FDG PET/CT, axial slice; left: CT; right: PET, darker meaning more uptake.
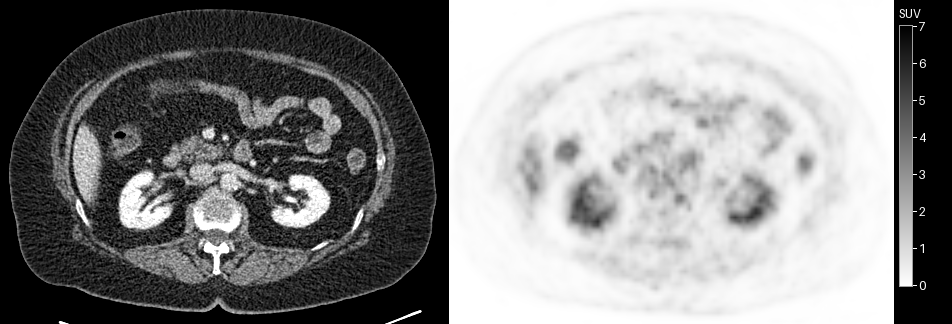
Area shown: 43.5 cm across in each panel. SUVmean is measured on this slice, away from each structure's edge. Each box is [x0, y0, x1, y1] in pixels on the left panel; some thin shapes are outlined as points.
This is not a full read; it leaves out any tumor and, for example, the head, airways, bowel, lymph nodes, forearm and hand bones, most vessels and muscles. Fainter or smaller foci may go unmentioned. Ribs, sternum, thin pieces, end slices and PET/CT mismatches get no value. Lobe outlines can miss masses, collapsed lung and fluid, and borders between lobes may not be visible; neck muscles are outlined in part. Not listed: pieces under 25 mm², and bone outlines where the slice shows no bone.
The slice passes through the abdomen.
[{"structure": "left kidney", "location": "[272, 175, 329, 226]", "uptake": "SUVmean 3.7"}, {"structure": "right kidney", "location": "[119, 172, 171, 228]", "uptake": "SUVmean 4.1"}, {"structure": "liver", "location": "[73, 124, 100, 202]"}, {"structure": "pancreas", "location": "[181, 136, 219, 159]", "uptake": "SUVmean 2.1"}, {"structure": "aorta", "location": "[220, 173, 239, 189]", "uptake": "SUVmean 1.9"}, {"structure": "inferior vena cava", "location": "[190, 163, 212, 180]", "uptake": "SUVmean 2.4"}, {"structure": "left deep back muscles", "location": "[223, 249, 295, 285]", "uptake": "SUVmean 0.9"}, {"structure": "right deep back muscles", "location": "[132, 250, 209, 282]", "uptake": "SUVmean 0.9"}, {"structure": "left psoas", "location": "[243, 218, 246, 232]"}, {"structure": "right psoas", "location": "[186, 210, 192, 232]"}, {"structure": "vertebra", "location": "[195, 213, 239, 229] and [204, 243, 228, 274]"}, {"structure": "right rib", "location": "[76, 200, 86, 223]"}, {"structure": "left ribs", "location": "[377, 156, 385, 168] and [353, 209, 362, 228] and [315, 241, 326, 248]"}]
Increased uptake in or close to the left kidney lies at [296, 207, 311, 219]; peak SUV 5.6 in this picture. Increased uptake in or close to the right kidney lies at [127, 197, 138, 212] and [142, 217, 150, 225]; highest among them: peak SUV 5.7 in this picture.